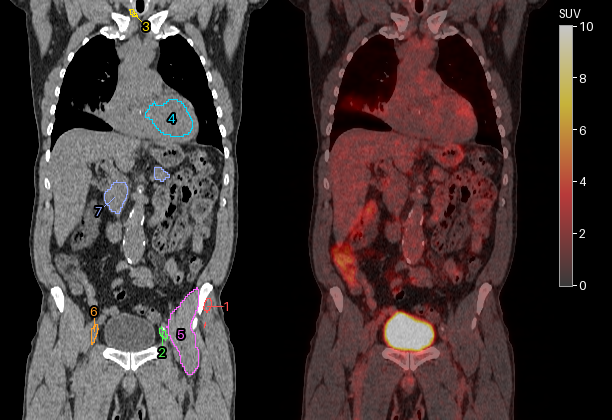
FDG PET/CT, coronal slice; left: CT; right: fused PET/CT.
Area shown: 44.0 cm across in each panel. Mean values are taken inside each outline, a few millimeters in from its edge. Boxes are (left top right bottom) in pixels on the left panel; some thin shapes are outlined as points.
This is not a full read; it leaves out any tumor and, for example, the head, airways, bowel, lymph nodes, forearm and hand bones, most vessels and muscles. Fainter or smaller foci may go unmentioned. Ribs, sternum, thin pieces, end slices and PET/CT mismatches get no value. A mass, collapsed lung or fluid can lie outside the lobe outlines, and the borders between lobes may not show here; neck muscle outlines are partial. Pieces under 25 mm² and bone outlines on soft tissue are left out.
The plane lies in the middle of the trunk.
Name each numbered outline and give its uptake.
1: left gluteus minimus
2: left external iliac or femoral vein
3: right thyroid lobe
4: left ventricle, SUVmean 1.9
5: left iliopsoas, SUVmean 0.7
6: right external iliac or femoral vein
7: pancreas, SUVmean 1.6
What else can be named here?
Urinary bladder: (104 317 154 350); peak above SUV 10, the top of the scale
Gallbladder: (91 178 95 183)
Liver: (49 129 139 245); SUVmean 1.8
Left lower lobe: (198 141 223 151)
Right lower lobe: (51 114 110 147); SUVmean 0.3
Right middle lobe: (71 90 112 108) and outline 60,92 67,92 66,95 65,93 62,94 61,110 65,111 66,105 68,105 69,111 81,113 58,113 55,115
Left upper lobe: (158 36 220 140); SUVmean 0.5
Right upper lobe: (60 36 118 91); SUVmean 0.6
Stomach: (149 144 183 166); SUVmean 2.1
Left thyroid lobe: (143 9 146 14)
Myocardium: outline 166,92 178,94 187,99 195,112 195,117 198,120 198,130 189,140 171,141 157,138 149,132 144,123 144,118 148,118 160,133 170,137 183,137 191,132 193,120 181,100 168,98 162,104 156,104 155,97; SUVmean 1.8
Right atrium: (105 92 141 134); SUVmean 1.5
Right ventricle: (137 120 150 134)
Aorta: (121 47 153 106) and (123 195 144 261); SUVmean 1.6
Left external iliac artery: (161 321 167 329)
Right external iliac artery: (88 319 95 327)
Portal and splenic vein: (100 157 126 181) and (149 174 153 179); SUVmean 1.5
Pulmonary artery: (143 69 161 91); SUVmean 1.7
Right iliopsoas: (62 300 87 366); SUVmean 0.8
Left pubic bone: (131 347 160 370); SUVmean 1.9
Left ilium: (198 281 212 314) and (193 317 197 329); SUVmean 1.4
Right pubic bone: (103 347 129 368); SUVmean 1.9
Right ilium: (51 287 62 310); SUVmean 1.4
Left clavicle: (148 11 166 33); SUVmean 1.3
Right clavicle: (112 13 128 31); SUVmean 1.4
Right ribs: (100 28 108 35) and (82 37 87 44) and (68 52 73 61) and (60 69 64 78) and (55 86 59 95) and (50 105 54 113) and (48 124 52 134) and (46 150 48 160) and (45 178 48 186)
Left ribs: (168 26 178 35) and (187 39 192 46) and (201 56 204 65) and (206 71 211 81) and (212 90 216 98) and (216 107 221 117) and (219 126 225 136) and (224 146 228 156) and (224 174 228 183) and (223 199 225 203)
A focus of increased uptake lies in the chest, right of the midline, next to the right middle lobe, at (71 101 79 108); peak SUV 2.7 in this picture. A focus of increased uptake lies in the chest, right of the midline, next to the right middle lobe, at (91 107 101 111); peak SUV 2.6 in this picture.
There is also increased uptake at (68 270 73 280) (peak SUV 4.5 in this picture), outside the named organs. Uptake is also increased at (54 246 73 271) and (87 206 92 213) (highest among them: peak SUV 5.1 in this picture).